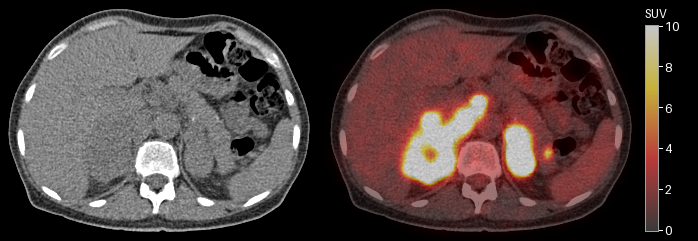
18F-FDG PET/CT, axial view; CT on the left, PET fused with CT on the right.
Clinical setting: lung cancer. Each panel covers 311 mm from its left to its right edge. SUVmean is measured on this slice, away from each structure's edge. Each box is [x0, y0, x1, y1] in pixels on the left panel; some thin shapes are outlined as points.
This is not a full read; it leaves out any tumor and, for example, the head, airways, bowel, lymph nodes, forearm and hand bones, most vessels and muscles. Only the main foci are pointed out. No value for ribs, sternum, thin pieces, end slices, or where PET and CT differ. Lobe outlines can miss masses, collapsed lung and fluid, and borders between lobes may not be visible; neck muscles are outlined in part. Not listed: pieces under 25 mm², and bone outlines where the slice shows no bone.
Abdomen.
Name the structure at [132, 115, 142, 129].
Inferior vena cava.
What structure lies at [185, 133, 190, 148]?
Left adrenal gland.
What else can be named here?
Spleen: [228, 118, 291, 200]; SUVmean about 2.0, above the liver
Right deep back muscles: [103, 192, 150, 217]; SUVmean about 0.9
Left deep back muscles: [162, 193, 214, 219]; SUVmean about 0.8
Aorta: [154, 113, 179, 137]; SUVmean about 1.8, similar to the liver
Left ribs: [268, 55, 276, 65] and [285, 90, 291, 103] and [294, 124, 299, 146] and [245, 192, 268, 205] and [198, 198, 213, 205]
Stomach: [169, 47, 236, 97]; SUVmean about 1.6, similar to the liver
Portal and splenic vein: [103, 90, 125, 95] and [129, 90, 136, 94]
Liver: [25, 26, 191, 197]
Right ribs: [49, 44, 65, 57] and [26, 84, 34, 100] and [18, 129, 24, 152] and [43, 187, 59, 199] and [90, 200, 104, 206]
Pancreas: outline 171,76 179,76 183,83 196,90 218,115 228,133 228,148 225,147 221,155 226,158 230,150 233,155 231,168 226,169 217,159 209,131 194,122 186,104 163,89; SUVmean about 1.8, similar to the liver
Vertebrae (parts of two levels): [135, 141, 178, 199] and [140, 183, 147, 192] and [142, 190, 171, 212]; SUVmean about 2.4
Further areas of uptake in the abdomen or pelvis: [78, 93, 166, 186], [181, 122, 215, 178] and [222, 147, 230, 159]; highest among them: peak over SUV 10, where the scale ends.